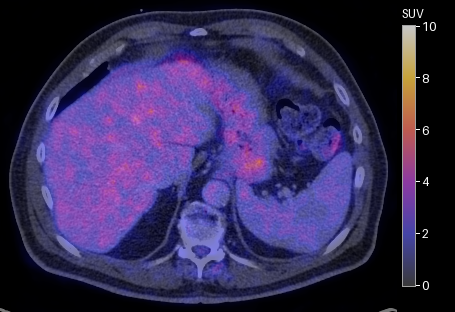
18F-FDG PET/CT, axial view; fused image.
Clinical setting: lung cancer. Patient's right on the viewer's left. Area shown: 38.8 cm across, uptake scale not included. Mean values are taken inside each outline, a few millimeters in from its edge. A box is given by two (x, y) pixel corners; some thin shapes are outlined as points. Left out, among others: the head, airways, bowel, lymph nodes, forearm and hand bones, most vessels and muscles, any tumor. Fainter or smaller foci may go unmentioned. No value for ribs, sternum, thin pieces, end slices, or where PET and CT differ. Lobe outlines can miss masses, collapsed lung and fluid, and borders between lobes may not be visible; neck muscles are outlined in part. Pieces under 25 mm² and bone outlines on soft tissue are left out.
Lower chest and upper abdomen.
[{"structure": "liver", "location": "(45, 62)-(215, 251)", "uptake": "SUVmean about 3.0"}, {"structure": "right middle lobe", "location": "outline (102, 65) (106, 65) (106, 73) (74, 101) (59, 110) (65, 95)"}, {"structure": "spleen", "location": "(236, 152)-(351, 251)", "uptake": "SUVmean about 2.2"}, {"structure": "stomach", "location": "(205, 65)-(277, 182)", "uptake": "SUVmean about 2.9; in or next to it: peak SUV 6.1 in this picture"}, {"structure": "aorta", "location": "(202, 180)-(229, 207)", "uptake": "SUVmean about 2.4"}, {"structure": "inferior vena cava", "location": "(152, 163)-(174, 187)", "uptake": "SUVmean about 2.4"}, {"structure": "portal and splenic vein", "location": "(282, 189)-(289, 196)"}, {"structure": "left deep back muscles", "location": "(205, 263)-(266, 285)", "uptake": "SUVmean about 1.2"}, {"structure": "right deep back muscles", "location": "(138, 262)-(195, 284)", "uptake": "SUVmean about 1.2"}, {"structure": "vertebrae (parts of two levels)", "location": "(205, 229)-(221, 256) and (179, 235)-(194, 255) and (179, 252)-(223, 276)"}, {"structure": "right ribs", "location": "(45, 97)-(57, 119) and (38, 145)-(43, 162) and (42, 188)-(52, 208) and (58, 237)-(80, 256) and (150, 256)-(167, 264)"}, {"structure": "left ribs", "location": "(335, 85)-(348, 105) and (353, 126)-(361, 142) and (355, 168)-(363, 187) and (322, 229)-(348, 255) and (230, 253)-(251, 265)"}]